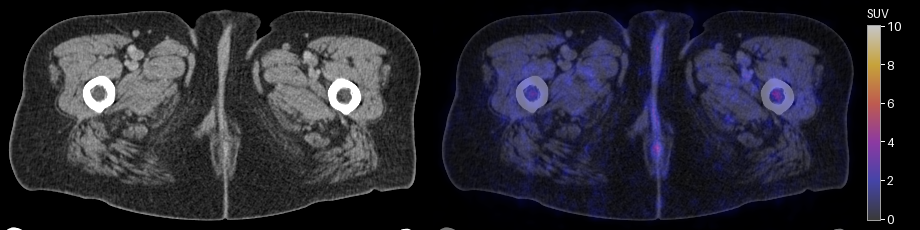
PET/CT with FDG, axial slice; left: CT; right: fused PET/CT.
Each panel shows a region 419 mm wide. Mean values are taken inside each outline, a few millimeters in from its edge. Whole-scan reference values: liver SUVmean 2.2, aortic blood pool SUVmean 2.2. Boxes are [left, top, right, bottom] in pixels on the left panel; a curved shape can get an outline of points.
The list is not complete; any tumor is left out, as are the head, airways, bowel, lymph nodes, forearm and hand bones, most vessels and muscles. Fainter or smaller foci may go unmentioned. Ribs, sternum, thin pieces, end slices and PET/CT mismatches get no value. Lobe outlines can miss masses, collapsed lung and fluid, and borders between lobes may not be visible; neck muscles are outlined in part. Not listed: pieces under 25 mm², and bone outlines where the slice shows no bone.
Level of the upper thighs, below the pelvic bones.
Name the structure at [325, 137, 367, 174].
Left gluteus maximus, SUVmean 0.6.
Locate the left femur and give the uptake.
At [328, 78, 360, 114]; SUVmean 1.6.
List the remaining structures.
Right femur: [83, 76, 114, 112]; SUVmean 1.5
Right gluteus maximus: [74, 131, 166, 182]; SUVmean 0.6